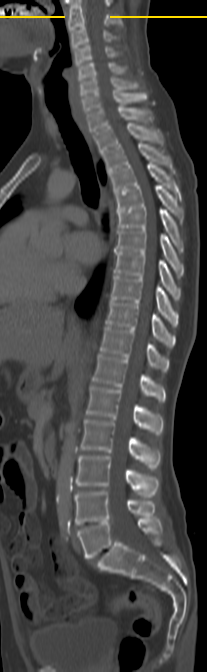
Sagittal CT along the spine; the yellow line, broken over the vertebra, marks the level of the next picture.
The line runs through the body of C2.
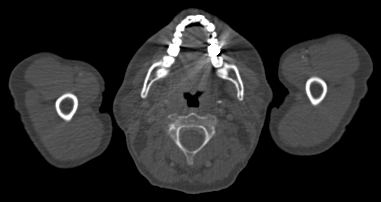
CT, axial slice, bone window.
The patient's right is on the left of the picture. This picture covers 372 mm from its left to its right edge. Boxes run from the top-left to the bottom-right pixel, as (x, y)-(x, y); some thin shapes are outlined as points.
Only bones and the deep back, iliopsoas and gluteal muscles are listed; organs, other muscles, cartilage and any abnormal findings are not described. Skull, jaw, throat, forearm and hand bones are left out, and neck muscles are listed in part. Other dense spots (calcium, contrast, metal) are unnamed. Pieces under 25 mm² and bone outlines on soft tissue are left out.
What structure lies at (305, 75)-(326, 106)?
Left humerus.
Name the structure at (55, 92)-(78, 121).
Right humerus.
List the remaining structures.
C2 vertebra: (168, 113)-(216, 164)